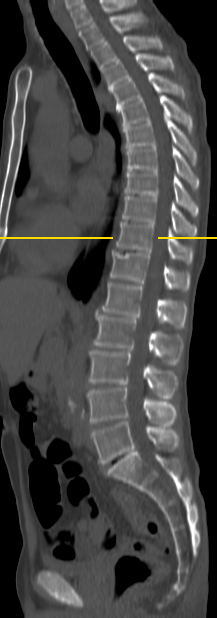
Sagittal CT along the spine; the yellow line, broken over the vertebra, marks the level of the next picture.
Level: T11.
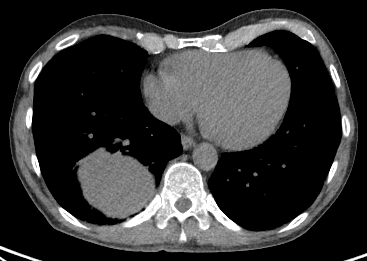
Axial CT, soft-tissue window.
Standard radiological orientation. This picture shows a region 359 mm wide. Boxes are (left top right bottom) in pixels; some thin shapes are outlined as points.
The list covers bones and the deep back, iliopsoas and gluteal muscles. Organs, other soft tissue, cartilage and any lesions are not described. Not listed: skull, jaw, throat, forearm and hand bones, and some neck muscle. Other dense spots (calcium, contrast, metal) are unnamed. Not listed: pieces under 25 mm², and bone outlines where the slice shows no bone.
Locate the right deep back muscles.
At (124 223 177 241).
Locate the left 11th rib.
Outline 208,196 212,198 221,212 240,228 239,230 230,228 217,219 207,208 206,200.
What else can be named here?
Left 9th rib: (328 163 336 182)
Left deep back muscles: (187 222 242 244)
T11 vertebra: (156 163 209 228)
Left 7th rib: (330 66 339 87)
Left 8th rib: (342 117 348 136)
Left 6th rib: (303 31 314 44)
Sternum: (178 38 205 47)
Left 10th rib: (281 214 305 231)
Right 9th rib: (32 156 39 175)
Right 7th rib: (28 63 40 83)
Right 11th rib: outline 158,196 160,206 148,218 133,225 123,225 142,213
Part of T10: (180 232 184 239)
Right 10th rib: (60 209 85 228)
Right 8th rib: (27 109 32 128)
Right 6th rib: (55 36 76 49)